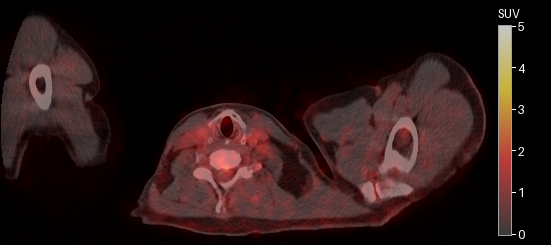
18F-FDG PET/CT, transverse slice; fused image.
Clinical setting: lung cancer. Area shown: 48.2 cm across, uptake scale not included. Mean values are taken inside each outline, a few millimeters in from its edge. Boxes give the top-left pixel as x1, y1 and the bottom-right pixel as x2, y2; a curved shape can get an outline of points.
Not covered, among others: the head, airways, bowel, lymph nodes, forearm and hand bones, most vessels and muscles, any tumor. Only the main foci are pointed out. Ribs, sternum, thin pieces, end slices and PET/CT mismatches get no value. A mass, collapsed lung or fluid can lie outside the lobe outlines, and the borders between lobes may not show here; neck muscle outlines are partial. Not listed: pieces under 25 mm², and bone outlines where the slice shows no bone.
The slice passes through the lower neck.
Left deep back muscles (part) x1=231 y1=187 x2=259 y2=212: SUVmean 0.7. The right deep back muscles (part) are at x1=184 y1=185 x2=213 y2=209, SUVmean 0.5. Left clavicle: x1=360 y1=183 x2=375 y2=201. Left humerus x1=379 y1=117 x2=417 y2=175: SUVmean 0.6. The right humerus is at x1=29 y1=63 x2=51 y2=110, SUVmean 0.4. Left scapula x1=375 y1=176 x2=411 y2=197: SUVmean 0.6. Cervical vertebrae (parts of two levels) at x1=209 y1=150 x2=239 y2=167 and x1=197 y1=154 x2=202 y2=161 and x1=235 y1=156 x2=240 y2=164 and x1=223 y1=164 x2=260 y2=187 and x1=194 y1=168 x2=208 y2=172 and x1=194 y1=173 x2=223 y2=210.